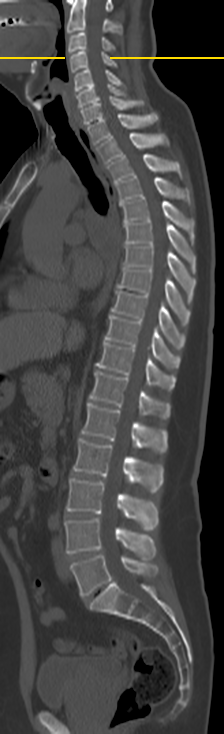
Sagittal CT along the spine; the yellow line, broken over the vertebra, marks the level of the next picture.
The line crosses the C4 vertebral body.
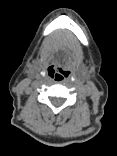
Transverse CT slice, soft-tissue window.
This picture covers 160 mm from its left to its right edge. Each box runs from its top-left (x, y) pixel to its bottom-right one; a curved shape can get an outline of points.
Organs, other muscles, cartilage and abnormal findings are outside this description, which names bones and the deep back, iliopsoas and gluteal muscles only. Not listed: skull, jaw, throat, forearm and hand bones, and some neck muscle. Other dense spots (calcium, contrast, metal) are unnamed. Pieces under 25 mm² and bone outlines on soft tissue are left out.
C4 vertebra at (37, 85) to (76, 113).